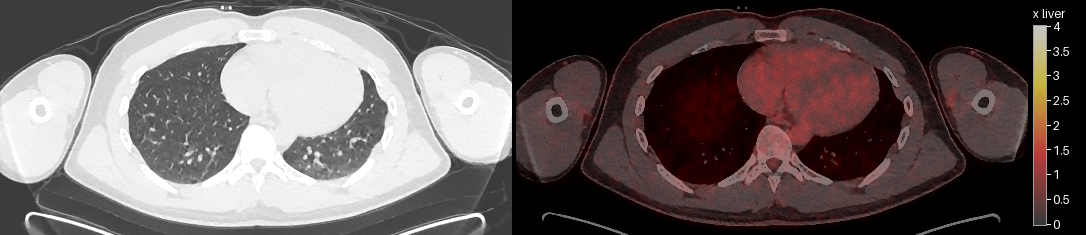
FDG PET/CT, transverse slice (lung window); CT on the left, PET fused with CT on the right.
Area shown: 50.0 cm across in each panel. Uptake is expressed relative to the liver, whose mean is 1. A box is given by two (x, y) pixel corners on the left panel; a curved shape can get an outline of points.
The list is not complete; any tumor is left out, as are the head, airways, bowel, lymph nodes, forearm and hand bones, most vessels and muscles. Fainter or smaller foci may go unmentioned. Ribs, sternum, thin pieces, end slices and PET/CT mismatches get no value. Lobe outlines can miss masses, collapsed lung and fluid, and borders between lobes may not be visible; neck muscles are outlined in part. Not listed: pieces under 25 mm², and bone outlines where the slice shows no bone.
Thoracic level.
The lower lobe of the left lung is at (282, 119)-(384, 180), about 0.3 x liver. Lower lobe of the right lung, (127, 84)-(249, 184), about 0.3 x liver. The middle lobe of the right lung is at (140, 43)-(244, 92), about 0.2 x liver. Upper lobe of the left lung (350, 70)-(387, 123): about 0.2 x liver. The heart muscle is at outline (337, 61) (351, 65) (359, 74) (362, 81) (359, 104) (344, 123) (333, 129) (317, 133) (298, 132) (281, 113) (298, 124) (325, 124) (339, 116) (351, 103) (355, 92) (354, 79) (342, 67) (321, 70) (286, 87) (279, 94) (277, 104) (272, 93) (275, 85) (298, 68), about 0.6 x liver. Left atrium: (277, 105)-(282, 112). Right atrium, (221, 59)-(270, 109), about 0.8 x liver. Left ventricle, (278, 68)-(354, 124), about 0.7 x liver. The right ventricle is at (252, 44)-(336, 87), about 0.8 x liver. The aorta is at (273, 126)-(295, 145), about 0.9 x liver. IVC at (236, 106)-(261, 114). Left paraspinal muscles (261, 178)-(316, 206): about 0.2 x liver. Right paraspinal muscles (204, 178)-(253, 206): about 0.2 x liver. Left humerus, (456, 89)-(479, 114), about 0.1 x liver. The right humerus is at (29, 96)-(51, 123), about 0.1 x liver. The sternum is at (240, 30)-(271, 40). Vertebrae (parts of two levels) at (227, 126)-(287, 184) and (253, 178)-(263, 192). The right ribs are at (175, 45)-(191, 53) and (131, 67)-(145, 83) and (120, 96)-(128, 116) and (120, 130)-(131, 152) and outline (239, 154) (241, 158) (239, 163) (225, 179) (201, 187) (203, 182) (222, 171) and (141, 165)-(177, 192). Left ribs at (321, 42)-(334, 50) and (369, 68)-(382, 86) and (388, 97)-(396, 116) and (381, 128)-(391, 149) and outline (276, 154) (290, 167) (318, 183) (310, 184) (290, 178) (276, 164) (274, 160) and (343, 161)-(373, 186).